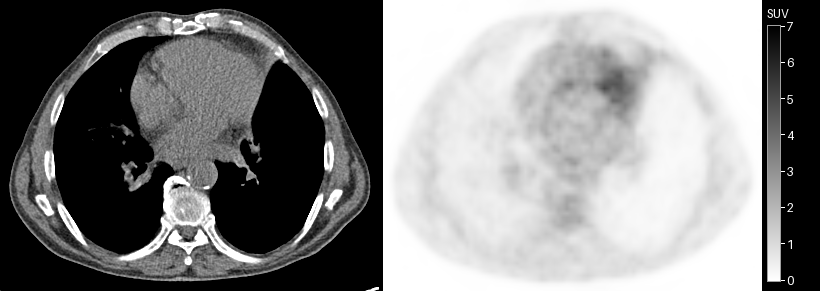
[18F]FDG PET/CT, axial slice; left: CT; right: PET, darker meaning more uptake.
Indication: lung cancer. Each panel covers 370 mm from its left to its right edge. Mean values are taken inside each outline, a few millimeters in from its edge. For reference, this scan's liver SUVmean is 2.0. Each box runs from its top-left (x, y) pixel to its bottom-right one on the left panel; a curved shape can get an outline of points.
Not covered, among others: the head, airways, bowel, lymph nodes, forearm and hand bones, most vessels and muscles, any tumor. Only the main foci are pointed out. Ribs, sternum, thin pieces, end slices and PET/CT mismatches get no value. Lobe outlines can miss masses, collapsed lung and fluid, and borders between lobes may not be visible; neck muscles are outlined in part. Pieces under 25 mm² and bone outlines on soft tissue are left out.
Thoracic level.
[{"structure": "left lower lobe", "location": "(211, 65) to (324, 252)", "uptake": "SUVmean about 0.3, well below the liver"}, {"structure": "right lower lobe", "location": "(57, 145) to (171, 252)", "uptake": "SUVmean about 0.7, well below the liver"}, {"structure": "right middle lobe", "location": "(54, 37) to (165, 175)", "uptake": "SUVmean about 0.6, well below the liver"}, {"structure": "myocardium", "location": "outline (231, 51) (245, 55) (259, 74) (258, 99) (247, 115) (238, 121) (228, 121) (226, 117) (248, 95) (249, 74) (239, 62) (226, 62) (207, 84) (183, 93) (192, 77) (206, 63)", "uptake": "SUVmean about 2.6, above the liver"}, {"structure": "left atrium", "location": "(157, 108) to (224, 158)", "uptake": "SUVmean about 1.8, similar to the liver"}, {"structure": "right atrium", "location": "(129, 69) to (175, 127)", "uptake": "SUVmean about 1.7, similar to the liver"}, {"structure": "left ventricle", "location": "(183, 62) to (248, 118)", "uptake": "SUVmean about 3.2, above the liver"}, {"structure": "right ventricle", "location": "(156, 37) to (230, 95)", "uptake": "SUVmean about 2.0, similar to the liver"}, {"structure": "aorta", "location": "(188, 160) to (218, 188)", "uptake": "SUVmean about 1.7, similar to the liver"}, {"structure": "left deep back muscles", "location": "(194, 248) to (233, 270)", "uptake": "SUVmean about 0.8"}, {"structure": "right deep back muscles", "location": "(146, 246) to (182, 268)", "uptake": "SUVmean about 1.0"}, {"structure": "left scapula", "location": "(326, 190) to (341, 207)"}, {"structure": "right scapula", "location": "(37, 195) to (52, 214)"}, {"structure": "sternum", "location": "(174, 20) to (204, 33)"}, {"structure": "vertebrae (parts of three levels)", "location": "(165, 177) to (181, 193) and (163, 199) to (176, 225) and (200, 208) to (208, 224) and (169, 231) to (179, 239) and (196, 231) to (205, 239) and (168, 239) to (207, 253) and (185, 256) to (190, 264)"}, {"structure": "right ribs", "location": "(88, 45) to (99, 61) and (51, 96) to (62, 124) and (45, 152) to (54, 181) and (59, 205) to (87, 245) and outline (162, 219) (168, 226) (169, 232) (154, 251) (135, 259) (132, 256) (122, 258) (148, 245) (160, 232)"}, {"structure": "left ribs", "location": "(276, 48) to (285, 59) and (313, 89) to (327, 118) and (323, 143) to (332, 170) and (294, 196) to (321, 242) and outline (212, 217) (218, 237) (231, 249) (253, 257) (255, 259) (252, 262) (230, 257) (215, 246) (205, 230)"}]